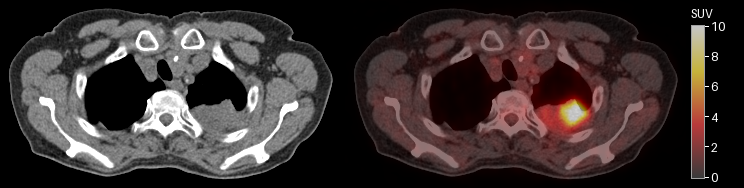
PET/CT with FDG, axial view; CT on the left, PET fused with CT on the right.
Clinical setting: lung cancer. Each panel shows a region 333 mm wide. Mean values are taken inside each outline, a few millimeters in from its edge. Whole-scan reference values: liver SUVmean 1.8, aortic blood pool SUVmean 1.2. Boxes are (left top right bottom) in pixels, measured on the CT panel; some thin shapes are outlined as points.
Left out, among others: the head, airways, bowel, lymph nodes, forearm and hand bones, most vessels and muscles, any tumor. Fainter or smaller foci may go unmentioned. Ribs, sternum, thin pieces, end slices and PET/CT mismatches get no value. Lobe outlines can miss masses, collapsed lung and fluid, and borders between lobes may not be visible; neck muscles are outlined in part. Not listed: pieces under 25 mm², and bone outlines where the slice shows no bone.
Chest.
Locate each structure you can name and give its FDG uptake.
Structures:
Upper lobe of the left lung: (186 63 245 106); mean SUV 0.8, below the liver
Upper lobe of the right lung: (86 57 164 128); mean SUV 0.4, well below the liver
Left lobe of the thyroid: (171 52 183 73)
Right lobe of the thyroid: (166 52 170 67)
Left paraspinal muscles: (169 132 196 154); mean SUV 0.8
Right paraspinal muscles: (131 130 162 153); mean SUV 0.7
Left clavicle: (181 28 204 49); mean SUV 0.9
Right clavicle: (134 30 158 50); mean SUV 0.8
Left scapula: outline 291,102 296,102 297,107 283,116 278,129 266,142 264,149 268,157 265,160 258,162 253,156 246,155 223,167 228,157 264,140 277,126 282,107; mean SUV 0.9
Right scapula: outline 41,97 52,100 54,118 66,134 104,155 113,164 106,165 84,152 70,156 67,153 70,144 53,122 49,108 40,103
Sternum: (174 26 185 36)
Vertebrae (parts of two levels): (152 90 182 105) and outline 156,101 178,107 179,116 196,130 196,136 191,137 179,128 167,134 156,128 146,128 141,133 134,131 137,124 152,116; mean SUV 1.4
Right ribs: (105 47 125 63) and (77 75 85 97) and (145 101 150 115) and (79 118 99 136)
Left ribs: (214 46 233 69) and (248 86 256 111) and (183 106 201 133) and (223 129 245 142)
Focal uptake in the chest, left of the midline, next to the upper lobe of the left lung and a left rib, at (194 96 245 133): peak above the display maximum of SUV 10.